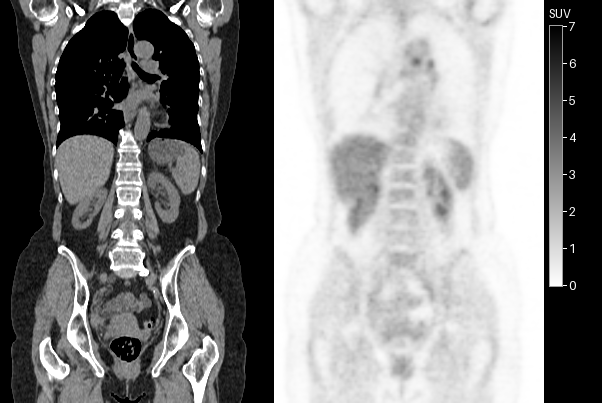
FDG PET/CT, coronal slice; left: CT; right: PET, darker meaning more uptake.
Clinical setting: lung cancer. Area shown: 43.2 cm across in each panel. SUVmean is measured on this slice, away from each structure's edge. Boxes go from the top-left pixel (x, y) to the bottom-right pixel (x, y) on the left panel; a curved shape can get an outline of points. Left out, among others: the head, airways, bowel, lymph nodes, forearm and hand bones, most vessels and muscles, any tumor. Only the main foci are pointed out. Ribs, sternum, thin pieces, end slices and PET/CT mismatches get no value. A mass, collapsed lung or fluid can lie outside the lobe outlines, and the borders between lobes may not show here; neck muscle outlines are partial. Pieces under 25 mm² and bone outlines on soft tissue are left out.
The plane lies in the middle of the trunk.
Outlined structures:
Left kidney: (147, 171) to (179, 222); mean SUV 2.6, similar to the liver
Right kidney: (71, 187) to (106, 230); mean SUV 2.8, similar to the liver
Liver: (56, 135) to (113, 203); mean SUV 2.7
Lower lobe of the left lung: (147, 90) to (201, 153); mean SUV 0.5, well below the liver
Lower lobe of the right lung: (56, 79) to (127, 147); mean SUV 0.5, well below the liver
Upper lobe of the left lung: (133, 9) to (198, 98); mean SUV 0.5, well below the liver
Upper lobe of the right lung: (55, 11) to (127, 91); mean SUV 0.5, well below the liver
Spleen: (171, 142) to (199, 194); mean SUV 2.3, similar to the liver
Stomach with its contents: (148, 139) to (183, 164); mean SUV 0.8, well below the liver
Left atrium: (123, 96) to (139, 108)
Aorta: (134, 105) to (149, 140) and (135, 41) to (152, 57); mean SUV 1.9, below the liver
Left iliac vein: (147, 276) to (154, 282)
Pulmonary artery: (142, 62) to (158, 72); mean SUV 1.9, below the liver
Right gluteus maximus: (34, 302) to (45, 340); mean SUV 0.9
Left gluteus medius: (179, 255) to (220, 336); mean SUV 0.9
Right gluteus medius: (45, 255) to (71, 314); mean SUV 0.9
Left gluteus minimus: (183, 311) to (197, 333)
Left psoas muscle: (144, 186) to (155, 237); mean SUV 1.0
Left iliacus muscle: (168, 261) to (171, 265)
Right psoas muscle: (98, 186) to (113, 241); mean SUV 1.0
Right iliacus muscle: (81, 264) to (85, 271)
Left iliac bone, acetabulum and ischium: outline (186, 246) (193, 246) (193, 252) (185, 256) (177, 266) (176, 295) (178, 310) (186, 324) (187, 336) (180, 348) (160, 367) (158, 376) (152, 376) (152, 367) (161, 357) (170, 318) (170, 311) (161, 291) (162, 277) (173, 265) (178, 253); mean SUV 1.2
Right iliac bone, acetabulum and ischium: outline (59, 246) (67, 247) (71, 251) (77, 262) (78, 271) (85, 277) (88, 291) (85, 306) (85, 325) (92, 355) (103, 371) (102, 376) (95, 374) (95, 369) (88, 360) (68, 340) (67, 326) (74, 310) (76, 281) (72, 266) (67, 257) (59, 252); mean SUV 1.1
Sacrum: (139, 272) to (143, 275) and (125, 274) to (131, 276)
Left clavicle: (170, 2) to (181, 12)
Right clavicle: (75, 4) to (83, 16)
Left femur: (183, 336) to (217, 402); mean SUV 0.6
Right femur: (39, 337) to (68, 378); mean SUV 0.6
Left humerus: (196, 0) to (222, 20); mean SUV 0.6
Right humerus: (29, 0) to (57, 21); mean SUV 0.7
Left scapula: (197, 15) to (211, 25) and (183, 6) to (189, 14)
Right scapula: (45, 15) to (56, 25) and (65, 6) to (71, 16)
Vertebrae (parts of 10 levels): (103, 0) to (117, 3) and (120, 4) to (131, 6) and (117, 7) to (133, 21) and (123, 21) to (129, 25) and (120, 133) to (136, 147) and (117, 150) to (139, 166) and (115, 169) to (141, 185) and (116, 187) to (139, 203) and (114, 208) to (122, 216) and (133, 208) to (141, 218) and (111, 229) to (121, 237) and (117, 229) to (143, 245) and (109, 247) to (143, 269); mean SUV 1.9
Right ribs: (73, 22) to (85, 33) and (60, 41) to (66, 50) and (55, 58) to (58, 65) and (53, 67) to (55, 72) and (51, 79) to (54, 85) and (51, 92) to (55, 98) and (54, 107) to (58, 113) and (57, 122) to (59, 132) and (53, 144) to (55, 155) and (54, 171) to (56, 179) and (58, 193) to (61, 201)
Left ribs: (152, 0) to (154, 5) and (168, 17) to (179, 23) and (185, 30) to (191, 36) and (194, 41) to (198, 50) and (197, 54) to (201, 63) and (199, 67) to (202, 74) and (199, 81) to (202, 89) and (198, 96) to (201, 106) and (197, 114) to (200, 125) and (201, 139) to (204, 151) and (202, 167) to (205, 175) and (196, 189) to (199, 200)